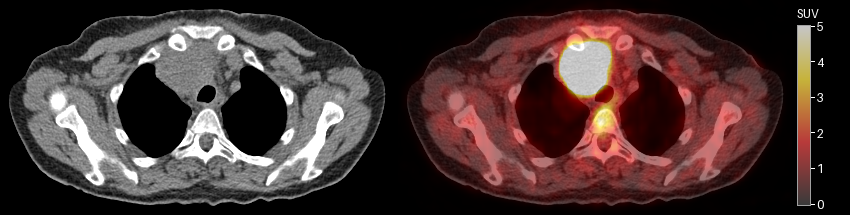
[18F]FDG PET/CT, transverse slice; left: CT; right: fused PET/CT.
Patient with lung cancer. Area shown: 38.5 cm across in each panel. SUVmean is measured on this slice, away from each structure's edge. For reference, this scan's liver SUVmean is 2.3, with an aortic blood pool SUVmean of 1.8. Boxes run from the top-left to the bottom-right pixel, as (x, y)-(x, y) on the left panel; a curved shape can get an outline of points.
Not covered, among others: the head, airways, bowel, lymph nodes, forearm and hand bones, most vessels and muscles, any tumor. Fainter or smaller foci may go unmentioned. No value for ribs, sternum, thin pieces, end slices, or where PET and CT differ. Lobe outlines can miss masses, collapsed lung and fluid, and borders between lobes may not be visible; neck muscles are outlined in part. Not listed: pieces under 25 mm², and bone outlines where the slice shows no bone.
Chest.
| Structure | Location | Uptake |
|---|---|---|
| left upper lobe | (221, 67)-(285, 154) | SUVmean about 0.5, well below the liver |
| right upper lobe | (120, 65)-(189, 155) | SUVmean about 0.6, well below the liver |
| left deep back muscles | (209, 158)-(236, 178) | SUVmean about 1.2 |
| right deep back muscles | (169, 158)-(200, 180) | SUVmean about 1.3 |
| left clavicle | (217, 33)-(234, 50) | SUVmean about 1.5 |
| right clavicle | (168, 32)-(186, 50) | - |
| right humerus | (49, 90)-(69, 114) | - |
| left scapula | outline (327, 102) (339, 106) (343, 116) (326, 129) (324, 145) (314, 162) (320, 172) (302, 179) (304, 161) (300, 160) (287, 169) (286, 175) (268, 182) (273, 171) (283, 170) (277, 163) (284, 163) (307, 143) | SUVmean about 1.4 |
| right scapula | outline (70, 105) (76, 108) (91, 137) (117, 169) (119, 151) (123, 152) (130, 169) (136, 174) (135, 180) (102, 163) (101, 183) (86, 176) (92, 167) (80, 149) (75, 133) (56, 122) (57, 114) | SUVmean about 1.4 |
| sternum | (180, 26)-(222, 37) | - |
| vertebrae (parts of two levels) | (192, 108)-(220, 134) and outline (195, 136) (204, 153) (212, 149) (216, 139) (236, 160) (230, 161) (220, 154) (210, 155) (206, 160) (197, 155) (177, 158) (177, 153) (194, 143) | - |
| right ribs | (138, 48)-(159, 64) and (110, 85)-(122, 101) and (117, 130)-(128, 143) and (175, 130)-(192, 151) and (134, 158)-(156, 166) | - |
| left ribs | (244, 51)-(263, 70) and (280, 88)-(291, 104) and (281, 130)-(293, 143) and outline (222, 132) (224, 137) (242, 153) (271, 159) (271, 161) (268, 164) (250, 163) (238, 157) (222, 143) (220, 138) | - |
Increased uptake in the chest, right of the midline, next to the right upper lobe and the right clavicle covers (161, 39)-(213, 96) (peak over SUV 5, where the scale ends). Focal uptake in the spine, at (199, 117)-(206, 125): peak SUV 4.6 in this picture. There is a focus of increased uptake in the chest, near the midline, next to the spine (peak SUV 4.3 in this picture), at (197, 105)-(212, 115). At the edge of a vertebra, degenerative change or muscle can take up FDG; infection, inflammation or a tumor can look the same.